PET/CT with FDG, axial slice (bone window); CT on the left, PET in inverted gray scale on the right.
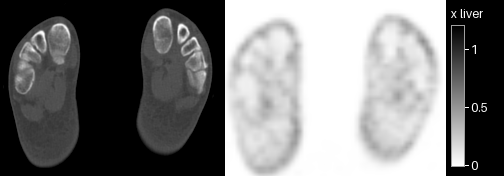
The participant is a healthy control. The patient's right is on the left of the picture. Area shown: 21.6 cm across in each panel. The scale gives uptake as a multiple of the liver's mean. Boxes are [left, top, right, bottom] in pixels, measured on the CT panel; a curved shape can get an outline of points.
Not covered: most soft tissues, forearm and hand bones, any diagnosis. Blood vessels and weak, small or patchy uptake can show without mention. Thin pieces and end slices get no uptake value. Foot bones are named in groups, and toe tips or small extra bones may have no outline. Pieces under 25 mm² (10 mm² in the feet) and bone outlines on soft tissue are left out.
Ankle or foot level.
Outlined structures:
- Left metatarsal bones: [152, 15, 206, 93]; mean uptake 0.1 times the liver's
- Right metatarsal bones: [16, 22, 70, 72]; mean uptake 0.1 times the liver's
- Right tarsal bones: [15, 71, 35, 94] and [53, 58, 64, 64]